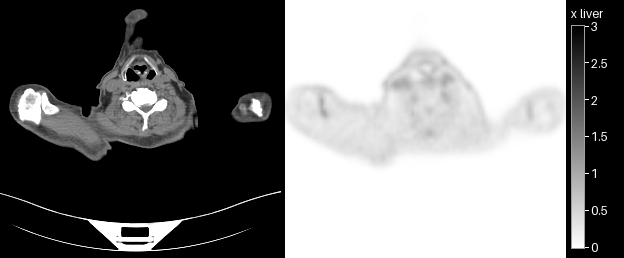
FDG PET/CT, axial view; left: CT; right: PET, darker meaning more uptake.
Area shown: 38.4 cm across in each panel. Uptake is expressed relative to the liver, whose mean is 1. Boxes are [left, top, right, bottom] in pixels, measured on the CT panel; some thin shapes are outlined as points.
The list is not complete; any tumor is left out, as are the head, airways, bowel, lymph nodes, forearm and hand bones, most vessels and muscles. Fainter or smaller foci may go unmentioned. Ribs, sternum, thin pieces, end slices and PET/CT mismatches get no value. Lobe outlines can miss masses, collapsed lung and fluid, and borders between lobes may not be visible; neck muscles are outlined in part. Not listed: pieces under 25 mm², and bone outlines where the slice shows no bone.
The slice passes through the middle of the neck.
Left paraspinal muscles (part) [151, 113, 165, 129]: about 0.5 x liver. The right paraspinal muscles (part) are at [121, 116, 137, 130], about 0.5 x liver. Right clavicle, [41, 93, 58, 113], about 0.3 x liver. Left scapula at [251, 99, 261, 115]. Right scapula, [19, 89, 40, 124], about 0.5 x liver. The cervical vertebrae (parts of two levels) are at [120, 88, 154, 102] and [151, 97, 155, 102] and outline 162,99 166,101 165,107 162,110 154,109 148,114 146,120 147,128 144,129 142,129 144,124 142,114 135,108 130,109 123,105 125,101 131,102 146,113 157,101 and [123, 106, 130, 110], about 0.4 x liver.